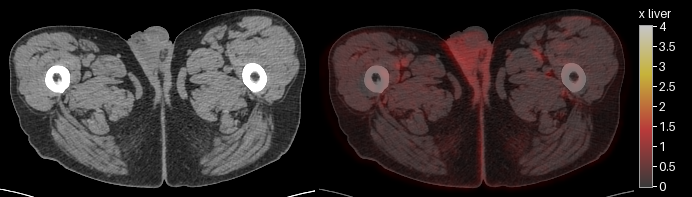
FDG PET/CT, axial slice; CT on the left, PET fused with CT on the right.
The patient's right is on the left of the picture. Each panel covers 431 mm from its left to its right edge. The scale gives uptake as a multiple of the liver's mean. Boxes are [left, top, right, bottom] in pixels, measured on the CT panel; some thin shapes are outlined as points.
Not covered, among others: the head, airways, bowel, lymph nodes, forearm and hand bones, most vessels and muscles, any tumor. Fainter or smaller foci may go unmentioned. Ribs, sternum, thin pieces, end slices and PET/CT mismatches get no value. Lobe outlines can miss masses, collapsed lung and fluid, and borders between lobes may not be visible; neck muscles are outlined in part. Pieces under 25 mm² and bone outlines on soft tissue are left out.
Upper thighs.
Left gluteus maximus [210, 116, 268, 166]: mean uptake 0.2 times the liver's. Right gluteus maximus [55, 116, 119, 169]: mean uptake 0.2 times the liver's. The left femur is at [242, 62, 266, 91], mean uptake 0.2 times the liver's. Right femur, [45, 65, 69, 92], mean uptake 0.2 times the liver's.